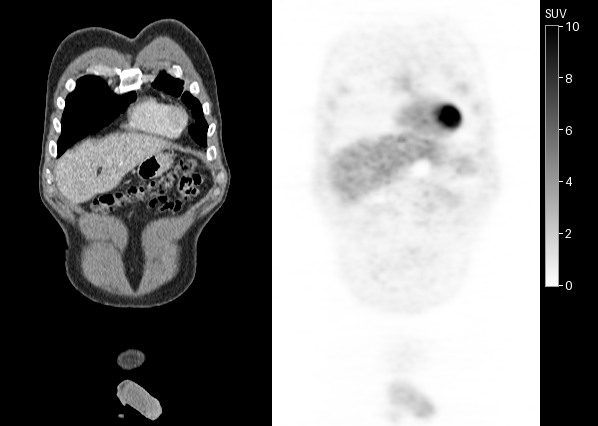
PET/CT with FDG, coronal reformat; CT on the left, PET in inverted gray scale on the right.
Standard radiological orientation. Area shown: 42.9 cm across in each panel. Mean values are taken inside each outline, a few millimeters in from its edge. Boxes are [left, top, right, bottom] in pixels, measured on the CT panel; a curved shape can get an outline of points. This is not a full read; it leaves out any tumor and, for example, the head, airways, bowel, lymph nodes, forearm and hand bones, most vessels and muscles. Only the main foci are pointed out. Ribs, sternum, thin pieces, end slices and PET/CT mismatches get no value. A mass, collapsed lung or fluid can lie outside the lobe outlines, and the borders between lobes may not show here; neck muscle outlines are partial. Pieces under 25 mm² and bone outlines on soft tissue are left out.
The plane lies in the front part of the trunk.
[{"structure": "liver", "location": "[53, 133, 170, 202]", "uptake": "SUVmean about 3.0"}, {"structure": "right middle lobe", "location": "[57, 92, 135, 153]", "uptake": "SUVmean about 0.5"}, {"structure": "left upper lobe", "location": "outline 159,71 165,71 171,77 182,81 181,93 189,92 200,103 205,123 207,124 205,145 196,142 190,134 189,128 194,125 195,120 192,111 182,99 153,87 152,83 157,78", "uptake": "SUVmean about 0.5"}, {"structure": "right upper lobe", "location": "[71, 75, 113, 93]", "uptake": "SUVmean about 0.4"}, {"structure": "stomach", "location": "[137, 152, 172, 179]", "uptake": "SUVmean about 1.2"}, {"structure": "myocardium", "location": "[167, 105, 189, 130]", "uptake": "peak over SUV 10, where the scale ends"}, {"structure": "left ventricle", "location": "[178, 116, 182, 121]"}, {"structure": "right ventricle", "location": "[128, 96, 178, 136]", "uptake": "SUVmean about 3.5"}, {"structure": "sternum", "location": "[119, 68, 141, 91]"}, {"structure": "right ribs", "location": "[65, 79, 73, 89] and [57, 98, 62, 108] and [53, 118, 59, 130] and [49, 141, 55, 155]"}, {"structure": "left ribs", "location": "[176, 66, 181, 76] and [190, 83, 198, 93] and [203, 103, 208, 113] and [208, 124, 214, 134] and [208, 146, 215, 157]"}]